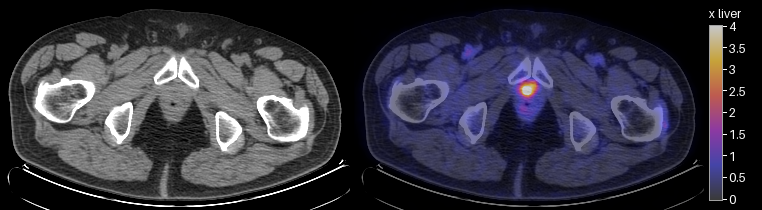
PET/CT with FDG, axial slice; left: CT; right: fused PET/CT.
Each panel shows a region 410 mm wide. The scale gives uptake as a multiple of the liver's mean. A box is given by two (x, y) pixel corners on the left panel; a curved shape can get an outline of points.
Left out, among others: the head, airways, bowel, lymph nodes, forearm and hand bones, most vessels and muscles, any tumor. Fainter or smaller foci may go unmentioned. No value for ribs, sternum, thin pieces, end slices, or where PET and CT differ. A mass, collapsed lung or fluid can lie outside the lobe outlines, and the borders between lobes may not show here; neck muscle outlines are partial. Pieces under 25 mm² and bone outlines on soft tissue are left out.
Pelvis.
| Structure | Location | Uptake |
|---|---|---|
| left gluteus maximus | (184, 145)-(302, 184) | about 0.2 x liver |
| right gluteus maximus | (38, 125)-(149, 179) | about 0.3 x liver |
| left iliopsoas muscle | (253, 67)-(280, 90) | about 0.3 x liver |
| right iliopsoas muscle | (75, 54)-(103, 74) | about 0.4 x liver |
| left ischium | (215, 112)-(241, 150) | about 0.5 x liver |
| left pubis | (178, 57)-(198, 89) | about 0.6 x liver |
| right ischium | (105, 103)-(132, 143) | about 0.5 x liver |
| right pubis | (154, 57)-(176, 84) | about 0.7 x liver |
| left femur | (256, 94)-(308, 141) | about 0.2 x liver |
| right femur | (35, 78)-(95, 121) | about 0.3 x liver |
There is increased uptake at (165, 81)-(182, 97) (peak above the display maximum of 4 x liver).